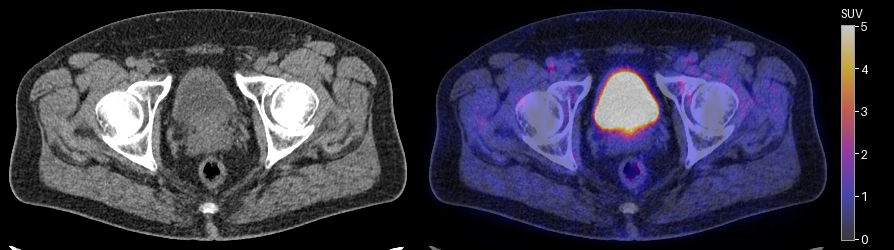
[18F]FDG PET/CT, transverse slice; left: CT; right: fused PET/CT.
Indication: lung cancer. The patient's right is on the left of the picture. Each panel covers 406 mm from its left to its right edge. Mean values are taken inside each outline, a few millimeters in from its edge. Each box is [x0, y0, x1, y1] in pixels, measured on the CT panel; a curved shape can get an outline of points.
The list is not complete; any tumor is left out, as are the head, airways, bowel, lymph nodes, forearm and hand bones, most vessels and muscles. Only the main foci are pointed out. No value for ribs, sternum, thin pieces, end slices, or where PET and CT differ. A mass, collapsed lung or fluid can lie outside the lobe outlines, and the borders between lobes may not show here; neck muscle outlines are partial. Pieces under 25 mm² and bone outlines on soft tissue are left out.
The slice passes through the pelvis.
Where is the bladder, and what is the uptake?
At [172, 67, 235, 127]; peak above the display maximum of SUV 5.
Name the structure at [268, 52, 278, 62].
Left external iliac or femoral artery.
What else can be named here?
Left pelvic bone around the acetabulum: outline 235,72 247,77 268,76 282,80 274,98 269,96 266,99 268,104 283,122 312,125 308,138 271,167 266,167 269,145 263,119 255,102 236,84; mean SUV 0.9
Left gluteus medius: [334, 141, 347, 152]
Right external iliac or femoral artery: [126, 57, 134, 66]
Left gluteus minimus: [326, 90, 339, 129]
Coccyx or lowest sacrum: [201, 203, 217, 213]
Right femur: [95, 90, 143, 138]; mean SUV 0.6
Right pelvic bone around the acetabulum: outline 167,76 171,76 168,91 152,115 151,156 154,167 149,170 118,153 104,139 107,135 126,134 140,119 140,111 127,96 127,88 135,82 159,82; mean SUV 0.9
Left iliopsoas muscle: [277, 49, 322, 76]; mean SUV 0.9
Left external iliac or femoral vein: [254, 57, 267, 69]
Right gluteus maximus: [43, 158, 184, 223]; mean SUV 0.6
Left gluteus maximus: [235, 146, 376, 220]; mean SUV 0.6
Right gluteus minimus: [66, 126, 99, 149]
Right external iliac or femoral vein: [135, 60, 150, 72]
Right gluteus medius: [38, 104, 74, 156]; mean SUV 1.0
Left femur: [270, 81, 318, 129]; mean SUV 0.7
Right iliopsoas muscle: [86, 60, 127, 83]; mean SUV 0.7